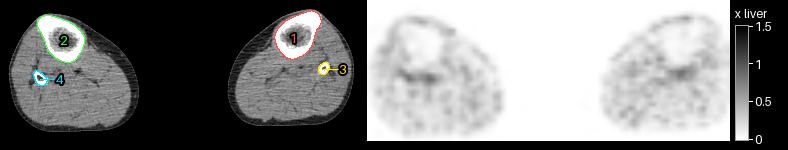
PET/CT with FDG, axial slice; CT on the left, PET in inverted gray scale on the right.
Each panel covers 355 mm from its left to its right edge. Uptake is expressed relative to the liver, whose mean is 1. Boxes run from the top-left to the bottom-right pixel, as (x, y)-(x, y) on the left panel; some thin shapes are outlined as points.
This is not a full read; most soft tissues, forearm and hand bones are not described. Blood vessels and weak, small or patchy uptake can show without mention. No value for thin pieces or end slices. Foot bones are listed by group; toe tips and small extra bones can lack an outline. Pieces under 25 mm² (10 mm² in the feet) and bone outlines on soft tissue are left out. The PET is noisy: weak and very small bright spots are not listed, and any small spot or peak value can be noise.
Lower legs.
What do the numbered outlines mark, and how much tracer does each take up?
1: left tibia, about 0.2 x liver
2: right tibia, about 0.1 x liver
3: left fibula
4: right fibula